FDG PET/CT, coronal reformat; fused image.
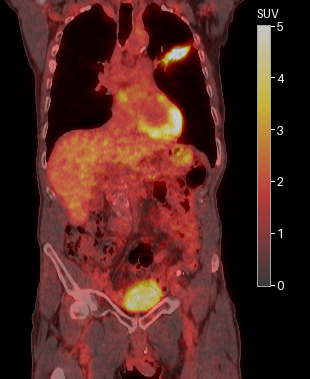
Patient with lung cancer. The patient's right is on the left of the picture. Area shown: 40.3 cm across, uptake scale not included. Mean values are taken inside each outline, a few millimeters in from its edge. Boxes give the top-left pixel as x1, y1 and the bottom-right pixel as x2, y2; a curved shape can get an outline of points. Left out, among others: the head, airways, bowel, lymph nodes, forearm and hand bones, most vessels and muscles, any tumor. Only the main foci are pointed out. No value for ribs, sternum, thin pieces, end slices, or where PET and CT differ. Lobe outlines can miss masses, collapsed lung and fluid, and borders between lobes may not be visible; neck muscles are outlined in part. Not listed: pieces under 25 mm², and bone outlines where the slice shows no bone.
The plane lies in the middle of the trunk.
The urinary bladder is at x1=124 y1=285 x2=158 y2=312, peak SUV 4.9 in this picture. Gallbladder x1=90 y1=178 x2=103 y2=209: SUVmean 1.6, below the liver. The liver is at x1=47 y1=128 x2=166 y2=224, SUVmean 2.3. The left lower lobe is at x1=178 y1=92 x2=216 y2=164, SUVmean 0.3, well below the liver. The right lower lobe is at x1=45 y1=90 x2=109 y2=158, SUVmean 0.2, well below the liver. Right middle lobe x1=52 y1=81 x2=111 y2=108: SUVmean 0.4, well below the liver. Left upper lobe x1=154 y1=47 x2=205 y2=108 and x1=142 y1=4 x2=193 y2=59: SUVmean 0.4, well below the liver. Right upper lobe x1=52 y1=6 x2=115 y2=85: SUVmean 0.3, well below the liver. Pancreas x1=113 y1=171 x2=133 y2=196 and x1=142 y1=165 x2=159 y2=177: SUVmean 1.7, below the liver. Stomach, x1=159 y1=143 x2=192 y2=175, SUVmean 2.2, similar to the liver. The myocardium is at outline 156,98 170,99 183,114 183,130 178,136 162,138 161,136 145,134 140,130 139,116 143,125 151,131 161,135 172,135 176,132 179,125 177,114 169,104 155,100, SUVmean 3.3, above the liver. Left atrium: x1=141 y1=96 x2=153 y2=108 and x1=126 y1=88 x2=136 y2=100. The right atrium is at x1=111 y1=99 x2=136 y2=128, SUVmean 1.9, below the liver. Left ventricle x1=140 y1=101 x2=178 y2=134: SUVmean 2.7, above the liver. Aorta, x1=127 y1=32 x2=148 y2=53, SUVmean 1.7, below the liver. Left external iliac or femoral artery at x1=173 y1=281 x2=181 y2=290. Right iliac artery: x1=92 y1=272 x2=106 y2=279. Left external iliac or femoral vein at x1=170 y1=285 x2=178 y2=295. Right iliac vein at x1=97 y1=278 x2=103 y2=288. The inferior vena cava is at x1=102 y1=116 x2=123 y2=132, SUVmean 1.8, below the liver. Portal and splenic vein at x1=95 y1=161 x2=115 y2=170 and x1=117 y1=169 x2=122 y2=172. Pulmonary artery, x1=113 y1=58 x2=150 y2=80, SUVmean 1.7, below the liver. The right gluteus medius is at x1=40 y1=272 x2=47 y2=303. Right gluteus minimus, x1=47 y1=259 x2=58 y2=301, SUVmean 0.7. The left iliopsoas is at x1=182 y1=263 x2=211 y2=322, SUVmean 0.8. Right iliopsoas, x1=62 y1=257 x2=95 y2=288 and x1=63 y1=325 x2=79 y2=342, SUVmean 0.8. The left pubic bone is at outline 165,296 178,298 180,300 178,307 171,312 161,312 145,329 141,329 139,327 139,317 145,315, SUVmean 1.2. Left ilium at x1=212 y1=253 x2=218 y2=271. Right ilium, acetabulum and pubic bone, outline 45,242 50,244 61,264 80,289 100,291 108,296 110,301 124,315 132,319 133,317 136,321 136,327 131,333 129,333 125,325 121,324 113,312 106,312 96,316 92,314 90,308 83,301 68,294 62,280 59,279 56,266 43,249, SUVmean 0.9. Right femur, x1=70 y1=300 x2=88 y2=320 and x1=50 y1=366 x2=64 y2=378, SUVmean 0.9. Right humerus at x1=37 y1=0 x2=45 y2=3. The right ribs are at x1=80 y1=6 x2=89 y2=12 and x1=65 y1=17 x2=73 y2=23 and x1=55 y1=32 x2=61 y2=40 and x1=52 y1=45 x2=58 y2=55 and x1=49 y1=60 x2=56 y2=72 and x1=46 y1=79 x2=51 y2=87 and x1=45 y1=98 x2=49 y2=112 and x1=43 y1=122 x2=47 y2=136 and x1=41 y1=150 x2=45 y2=166 and x1=46 y1=186 x2=54 y2=196. The left ribs are at x1=161 y1=6 x2=171 y2=12 and x1=182 y1=17 x2=188 y2=23 and x1=193 y1=34 x2=199 y2=42 and x1=198 y1=51 x2=203 y2=61 and x1=202 y1=68 x2=207 y2=76 and x1=206 y1=86 x2=211 y2=97 and x1=211 y1=107 x2=217 y2=123 and x1=215 y1=137 x2=220 y2=157.
A focus of increased uptake lies in the left lung field, in or next to the left upper lobe, at x1=162 y1=47 x2=188 y2=63; peak above SUV 5, the top of the scale.